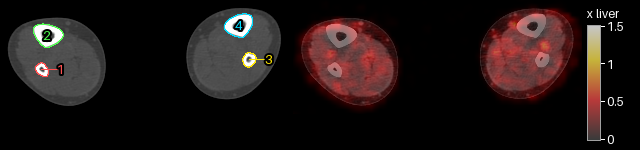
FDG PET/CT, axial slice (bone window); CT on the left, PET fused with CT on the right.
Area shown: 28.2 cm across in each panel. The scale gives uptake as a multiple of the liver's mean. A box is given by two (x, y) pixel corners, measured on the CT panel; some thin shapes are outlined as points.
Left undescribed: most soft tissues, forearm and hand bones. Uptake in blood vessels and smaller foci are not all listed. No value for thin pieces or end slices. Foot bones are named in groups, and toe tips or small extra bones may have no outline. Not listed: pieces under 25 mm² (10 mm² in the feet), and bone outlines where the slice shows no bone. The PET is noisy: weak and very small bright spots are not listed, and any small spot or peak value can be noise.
The slice passes through the lower legs.
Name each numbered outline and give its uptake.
1: right fibula
2: right tibia, mean uptake 0.1 times the liver's
3: left fibula
4: left tibia, mean uptake 0.1 times the liver's